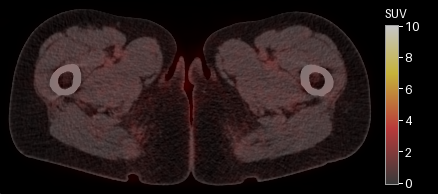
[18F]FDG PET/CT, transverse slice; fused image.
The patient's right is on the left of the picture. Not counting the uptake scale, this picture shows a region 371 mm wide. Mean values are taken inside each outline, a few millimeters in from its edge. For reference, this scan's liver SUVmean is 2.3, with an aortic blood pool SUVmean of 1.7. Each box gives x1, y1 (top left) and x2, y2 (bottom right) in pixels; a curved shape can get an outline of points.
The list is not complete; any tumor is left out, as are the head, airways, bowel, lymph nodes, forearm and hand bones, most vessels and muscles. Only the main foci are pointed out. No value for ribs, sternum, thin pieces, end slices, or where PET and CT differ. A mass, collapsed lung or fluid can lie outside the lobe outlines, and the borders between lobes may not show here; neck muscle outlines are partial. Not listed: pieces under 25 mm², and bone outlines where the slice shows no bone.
Upper thighs.
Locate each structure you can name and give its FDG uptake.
Outlined structures:
- Left gluteus maximus: x1=239 y1=105 x2=329 y2=158; SUVmean 0.5
- Right gluteus maximus: x1=51 y1=107 x2=135 y2=157; SUVmean 0.5
- Left femur: x1=300 y1=65 x2=333 y2=95; SUVmean 0.7
- Right femur: x1=50 y1=64 x2=80 y2=95; SUVmean 0.7